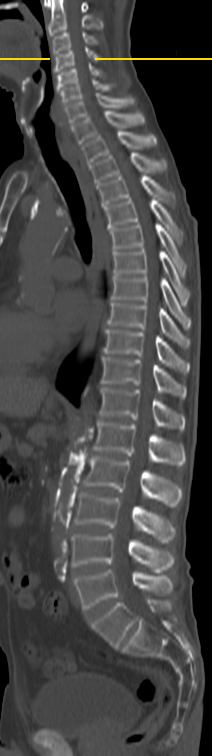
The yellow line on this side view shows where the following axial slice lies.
The slice is at C4.
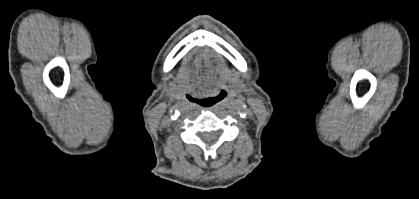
CT, axial slice, soft-tissue window.
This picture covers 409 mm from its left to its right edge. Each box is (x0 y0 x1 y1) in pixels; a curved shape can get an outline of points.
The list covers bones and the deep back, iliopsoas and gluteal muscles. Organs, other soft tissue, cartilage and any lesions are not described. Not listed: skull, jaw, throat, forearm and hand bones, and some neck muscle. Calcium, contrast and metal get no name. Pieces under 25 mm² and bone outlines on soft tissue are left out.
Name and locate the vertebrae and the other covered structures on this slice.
Anatomy:
C4 vertebra: (181 110 237 159)
Left humerus: (350 68 375 108)
Right humerus: (43 56 69 98)